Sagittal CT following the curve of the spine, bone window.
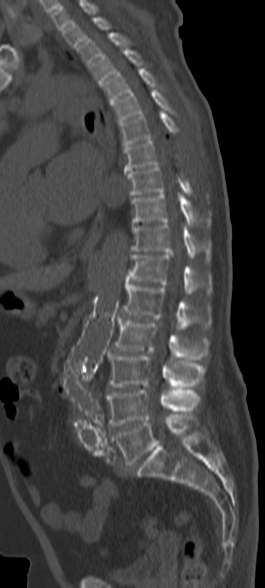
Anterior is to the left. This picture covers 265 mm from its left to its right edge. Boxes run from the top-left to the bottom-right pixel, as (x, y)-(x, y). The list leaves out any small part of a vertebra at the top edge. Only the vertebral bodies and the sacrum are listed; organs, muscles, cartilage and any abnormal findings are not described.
Vertebral bodies, top to bottom:
- C7: (44, 0)-(57, 10) (cut by the top edge)
- T1: (54, 11)-(68, 27)
- T2: (64, 26)-(84, 44)
- T3: (79, 42)-(99, 61)
- T4: (90, 58)-(113, 81)
- T5: (105, 77)-(127, 97)
- T6: (114, 96)-(138, 120)
- T7: (122, 119)-(149, 143)
- T8: (127, 144)-(155, 167)
- T9: (132, 170)-(162, 194)
- T10: (134, 198)-(165, 221)
- T11: (136, 225)-(169, 248)
- T12: (131, 255)-(168, 281)
- L1: (126, 285)-(163, 315)
- L2: (117, 321)-(155, 350)
- L3: (111, 357)-(147, 386)
- L4: (109, 390)-(147, 424)
- L5: (115, 424)-(154, 463)
- Sacrum and coccyx: (136, 435)-(234, 566)